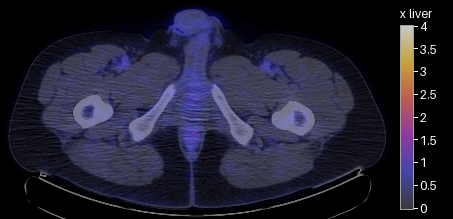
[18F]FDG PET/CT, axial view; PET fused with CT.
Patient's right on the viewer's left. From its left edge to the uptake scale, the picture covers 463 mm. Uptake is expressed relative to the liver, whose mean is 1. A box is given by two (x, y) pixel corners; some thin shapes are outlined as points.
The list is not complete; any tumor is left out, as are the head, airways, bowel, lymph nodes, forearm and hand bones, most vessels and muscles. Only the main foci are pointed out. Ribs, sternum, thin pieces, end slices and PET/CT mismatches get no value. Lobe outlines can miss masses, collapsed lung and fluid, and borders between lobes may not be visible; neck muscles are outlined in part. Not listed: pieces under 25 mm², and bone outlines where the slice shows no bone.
Pelvic level.
Outlined structures:
- Left gluteus maximus: (223, 145)-(312, 185); mean uptake 0.2 times the liver's
- Right gluteus maximus: (68, 141)-(160, 183); mean uptake 0.2 times the liver's
- Left iliopsoas: (280, 83)-(284, 91)
- Left inferior pubic (ischiopubic) ramus and ischium: outline (212, 85) (220, 90) (230, 109) (252, 129) (252, 135) (245, 144) (232, 135) (227, 120) (211, 94); mean uptake 0.3 times the liver's
- Right inferior pubic (ischiopubic) ramus and ischium: outline (172, 84) (174, 93) (149, 133) (134, 140) (129, 129) (130, 123) (147, 113); mean uptake 0.3 times the liver's
- Left femur: (272, 101)-(314, 135); mean uptake 0.4 times the liver's
- Right femur: (73, 95)-(112, 127); mean uptake 0.4 times the liver's